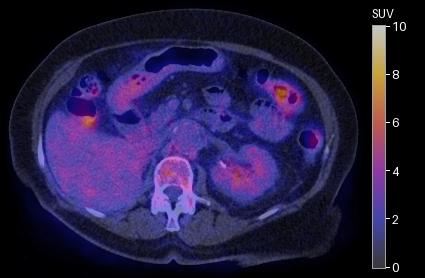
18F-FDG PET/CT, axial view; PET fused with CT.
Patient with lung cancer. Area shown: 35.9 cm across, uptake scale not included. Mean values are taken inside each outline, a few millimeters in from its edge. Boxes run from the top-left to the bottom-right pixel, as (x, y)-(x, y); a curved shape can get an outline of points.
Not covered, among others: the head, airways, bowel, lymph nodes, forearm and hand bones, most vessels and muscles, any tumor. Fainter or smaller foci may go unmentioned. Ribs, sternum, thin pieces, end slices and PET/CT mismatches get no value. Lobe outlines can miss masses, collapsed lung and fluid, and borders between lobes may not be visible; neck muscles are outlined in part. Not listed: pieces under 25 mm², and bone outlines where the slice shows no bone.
Abdominal level.
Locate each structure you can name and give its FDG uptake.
On this slice:
- Left kidney: (211, 144)-(278, 200); mean SUV 3.2
- Liver: (45, 111)-(141, 210); mean SUV 3.0
- Pancreas: (148, 105)-(173, 132); mean SUV 2.3
- Stomach with its contents: (110, 45)-(222, 100); mean SUV 2.1; within 1 cm of its outline or inside it: SUV up to 5.0 here
- Aorta: (173, 121)-(201, 152); mean SUV 2.6
- IVC: (143, 133)-(164, 152); mean SUV 3.0
- Left paraspinal muscles: (180, 207)-(238, 243); mean SUV 0.9
- Right paraspinal muscles: (111, 208)-(164, 237); mean SUV 1.0
- Left psoas muscle: (197, 168)-(204, 190)
- Right psoas muscle: (143, 175)-(150, 189)
- Vertebrae (parts of two levels): (151, 156)-(209, 214) and (159, 201)-(186, 230); mean SUV 3.9
- Right ribs: (39, 136)-(42, 163) and (86, 208)-(102, 215)
- Left rib: (260, 208)-(278, 217)
Increased uptake in or close to the left kidney lies at (228, 168)-(250, 187) and (256, 161)-(263, 175); brightest of these: SUV up to 5.2 here.
Further areas of uptake in the abdomen or pelvis: (271, 85)-(290, 114), (78, 114)-(96, 130), (295, 94)-(300, 101) and (312, 136)-(317, 144); brightest of these: SUV up to 7.2 here.